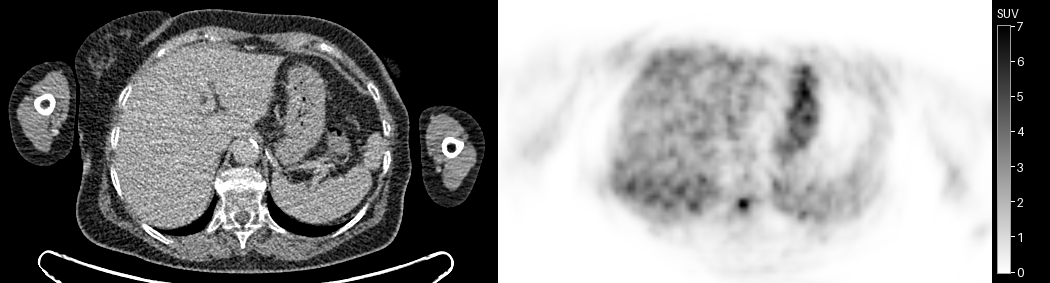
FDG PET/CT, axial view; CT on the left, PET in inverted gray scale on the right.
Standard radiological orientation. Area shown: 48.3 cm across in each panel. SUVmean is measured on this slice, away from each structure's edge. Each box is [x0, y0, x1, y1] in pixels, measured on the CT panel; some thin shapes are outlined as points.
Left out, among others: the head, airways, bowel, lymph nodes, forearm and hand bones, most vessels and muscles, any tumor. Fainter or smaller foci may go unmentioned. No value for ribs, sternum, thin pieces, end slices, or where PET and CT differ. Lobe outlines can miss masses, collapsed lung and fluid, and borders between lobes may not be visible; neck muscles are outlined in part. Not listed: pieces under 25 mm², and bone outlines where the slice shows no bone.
Lower chest and upper abdomen.
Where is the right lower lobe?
Outline 213,200 214,207 211,216 202,228 186,234 170,233 178,229 188,228 190,224 199,220 206,213.
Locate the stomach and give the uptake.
At [276, 63, 325, 163]; SUVmean 4.2; in or next to it: peak above SUV 7, the top of the scale.
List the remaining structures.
Inferior vena cava: [213, 135, 229, 151]
Vertebrae (parts of three levels): [236, 169, 248, 173] and [220, 181, 262, 230] and [238, 231, 251, 248]; SUVmean 1.7 outside the focus
Liver: [116, 46, 283, 228]; SUVmean 2.7
Right ribs: [119, 84, 131, 103] and [112, 127, 118, 145] and [110, 167, 120, 194] and [207, 213, 223, 231] and [143, 223, 171, 243]
Left humerus: [442, 137, 462, 157]; SUVmean 0.5
Aorta: [232, 138, 259, 163]; SUVmean 1.9
Left ribs: [367, 83, 379, 99] and [383, 121, 389, 133] and [384, 151, 389, 171] and [335, 206, 366, 234] and [261, 208, 286, 233]
Spleen: [272, 132, 382, 223]; SUVmean 2.3
Right humerus: [34, 94, 55, 114]; SUVmean 0.2
Portal and splenic vein: [201, 83, 214, 113] and [306, 161, 329, 176]
Right deep back muscles: [183, 235, 237, 257]; SUVmean 0.4
Left lower lobe: outline 269,195 276,208 298,223 315,228 336,228 319,236 287,230 273,219 269,210
Left deep back muscles: [247, 234, 305, 257]; SUVmean 0.5
A focus of increased uptake lies in the spine, at [240, 198, 251, 210]; peak above SUV 7, the top of the scale.